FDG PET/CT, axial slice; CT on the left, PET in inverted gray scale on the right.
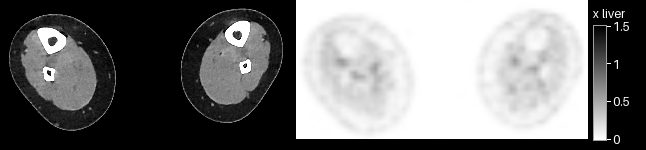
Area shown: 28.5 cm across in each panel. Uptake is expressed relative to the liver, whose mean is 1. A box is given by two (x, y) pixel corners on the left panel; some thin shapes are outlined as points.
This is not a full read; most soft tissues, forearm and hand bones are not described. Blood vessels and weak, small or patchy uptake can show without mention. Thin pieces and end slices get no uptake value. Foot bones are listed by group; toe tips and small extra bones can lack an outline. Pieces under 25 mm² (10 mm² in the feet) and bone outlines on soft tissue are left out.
Lower legs.
[{"structure": "left fibula", "location": "(239, 59)-(251, 73)"}, {"structure": "right fibula", "location": "(43, 66)-(54, 81)"}, {"structure": "left tibia", "location": "(225, 20)-(251, 47)", "uptake": "about 0.1 x liver"}, {"structure": "right tibia", "location": "(38, 26)-(65, 53)", "uptake": "about 0.1 x liver"}]